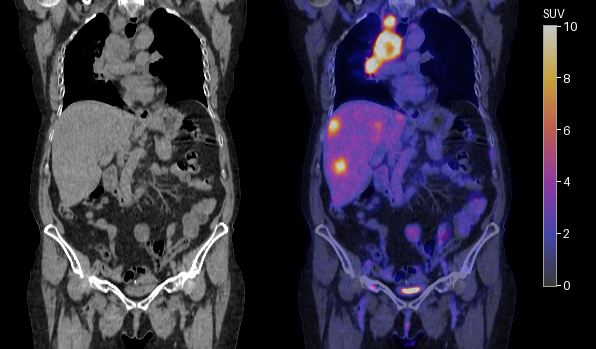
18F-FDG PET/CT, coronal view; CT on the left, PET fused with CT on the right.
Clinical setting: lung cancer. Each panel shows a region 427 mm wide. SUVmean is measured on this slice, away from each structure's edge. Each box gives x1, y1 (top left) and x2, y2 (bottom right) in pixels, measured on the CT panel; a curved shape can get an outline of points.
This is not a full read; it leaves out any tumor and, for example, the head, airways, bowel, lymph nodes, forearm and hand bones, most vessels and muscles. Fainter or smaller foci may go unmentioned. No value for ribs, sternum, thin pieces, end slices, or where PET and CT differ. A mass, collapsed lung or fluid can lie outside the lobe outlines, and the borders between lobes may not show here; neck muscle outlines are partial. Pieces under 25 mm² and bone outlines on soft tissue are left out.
The plane lies in the middle of the trunk.
Structures:
Urinary bladder: x1=125 y1=281 x2=155 y2=295; peak over SUV 10, where the scale ends
Liver: x1=51 y1=100 x2=120 y2=206 and x1=124 y1=114 x2=133 y2=134; SUVmean about 3.1
Left lower lobe: x1=167 y1=74 x2=206 y2=104; SUVmean about 0.5
Right lower lobe: x1=63 y1=88 x2=118 y2=108; SUVmean about 0.6
Right middle lobe: x1=63 y1=70 x2=111 y2=90; SUVmean about 0.9
Left upper lobe: x1=149 y1=9 x2=201 y2=94; SUVmean about 0.7
Right upper lobe: x1=65 y1=14 x2=108 y2=71; SUVmean about 0.9
Pancreas: x1=157 y1=139 x2=170 y2=160; SUVmean about 2.0
Stomach: x1=145 y1=107 x2=182 y2=139; SUVmean about 1.2
Myocardium: x1=154 y1=91 x2=162 y2=106
Left atrium: x1=121 y1=75 x2=153 y2=101; SUVmean about 2.4
Right atrium: x1=123 y1=95 x2=129 y2=101
Aorta: x1=120 y1=149 x2=140 y2=195 and x1=134 y1=30 x2=153 y2=48; SUVmean about 2.6
Left external iliac or femoral artery: x1=170 y1=261 x2=175 y2=266
Right external iliac or femoral artery: x1=94 y1=260 x2=98 y2=266
Left external iliac or femoral vein: x1=171 y1=267 x2=175 y2=274
Right external iliac or femoral vein: x1=94 y1=267 x2=98 y2=274
Inferior vena cava: x1=118 y1=110 x2=128 y2=162 and x1=123 y1=98 x2=132 y2=106
Portal and splenic vein: x1=155 y1=142 x2=158 y2=152
Pulmonary artery: x1=112 y1=53 x2=147 y2=73; SUVmean about 2.2
Left gluteus medius: x1=214 y1=239 x2=226 y2=274; SUVmean about 0.8
Right gluteus medius: x1=42 y1=247 x2=53 y2=278; SUVmean about 0.8
Left gluteus minimus: x1=205 y1=244 x2=217 y2=280; SUVmean about 0.7
Right gluteus minimus: x1=50 y1=239 x2=65 y2=276; SUVmean about 0.8
Left iliopsoas: outline 209,235 209,239 195,254 190,266 185,271 180,271 178,263 183,256 194,247 199,246 and x1=190 y1=286 x2=203 y2=301; SUVmean about 1.0
Right iliopsoas: x1=71 y1=247 x2=93 y2=274 and x1=68 y1=288 x2=82 y2=301; SUVmean about 0.9
Left ilium, acetabulum and pubic bone: outline 219,223 225,224 226,232 215,239 209,246 204,254 198,273 189,274 182,287 176,290 171,292 167,292 164,288 159,290 148,303 147,308 137,308 137,303 150,295 159,284 171,279 180,272 189,271 197,254 211,238 215,226; SUVmean about 1.1
Right ilium: outline 47,224 52,224 56,228 59,236 71,249 78,261 81,276 74,273 71,263 59,242 44,232; SUVmean about 1.1
Right acetabulum and pubic bone: outline 92,275 99,281 106,281 115,286 122,295 134,303 134,308 127,309 119,296 111,290 103,292 98,288 91,287 89,277; SUVmean about 1.9
Right clavicle: x1=82 y1=0 x2=89 y2=4
Left femur: x1=187 y1=281 x2=192 y2=287
Right humerus: x1=37 y1=0 x2=59 y2=6; SUVmean about 0.3
Vertebrae (parts of two levels): x1=120 y1=0 x2=139 y2=3 and x1=123 y1=2 x2=139 y2=15
Right ribs: x1=85 y1=16 x2=94 y2=24 and x1=69 y1=32 x2=76 y2=39 and x1=59 y1=58 x2=63 y2=62 and x1=57 y1=68 x2=62 y2=73 and x1=58 y1=77 x2=62 y2=85 and x1=59 y1=88 x2=64 y2=97 and x1=57 y1=105 x2=61 y2=115 and x1=49 y1=132 x2=52 y2=139
Left ribs: x1=166 y1=9 x2=178 y2=17 and x1=200 y1=39 x2=204 y2=45 and x1=202 y1=49 x2=206 y2=57 and x1=203 y1=58 x2=207 y2=66 and x1=204 y1=72 x2=209 y2=80 and x1=203 y1=86 x2=208 y2=97 and x1=208 y1=107 x2=214 y2=117 and x1=218 y1=135 x2=221 y2=146
Increased uptake in the chest, right of the midline, next to the right upper lobe covers x1=93 y1=14 x2=131 y2=74 (peak over SUV 10, where the scale ends).
There is increased uptake at x1=59 y1=156 x2=76 y2=174, x1=56 y1=116 x2=70 y2=138, x1=103 y1=121 x2=109 y2=131 and x1=127 y1=116 x2=129 y2=118 (highest among them: peak over SUV 10, where the scale ends).